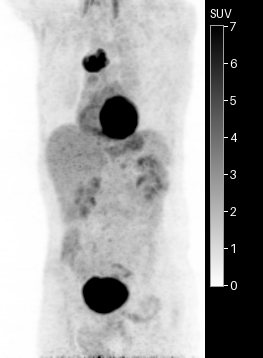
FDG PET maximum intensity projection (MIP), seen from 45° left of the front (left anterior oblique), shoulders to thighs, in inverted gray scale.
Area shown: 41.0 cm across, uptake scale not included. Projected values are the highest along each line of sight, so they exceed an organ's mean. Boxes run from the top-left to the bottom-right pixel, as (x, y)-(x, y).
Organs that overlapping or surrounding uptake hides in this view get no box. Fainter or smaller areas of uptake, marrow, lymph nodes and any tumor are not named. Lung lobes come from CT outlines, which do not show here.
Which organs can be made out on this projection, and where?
| Structure | Location | Uptake |
|---|---|---|
| heart | (74, 83)-(136, 139) | peak above SUV 7, the top of the scale |
| liver | (42, 124)-(118, 210) | projected value about SUV 2.6 |
| spleen | (133, 129)-(173, 171) | projected value about SUV 2.1 |
| stomach | (80, 127)-(149, 177) | peak above SUV 7, the top of the scale |
| left kidney | (131, 149)-(170, 211) | peak SUV 5.4 in this picture |
| right kidney | (66, 171)-(105, 225) | peak SUV 4.9 in this picture |
| urinary bladder | (80, 275)-(131, 316) | peak above SUV 7, the top of the scale |
There is a focus of increased uptake over the right upper lobe (peak above SUV 7, the top of the scale), at (82, 48)-(108, 72). There is a focus of increased uptake in the lower neck, left of the midline (peak SUV 4.4 in this picture), at (111, 0)-(120, 18). Focal uptake in the lower neck, near the midline, at (89, 0)-(94, 5): peak SUV 3.9 in this picture. A focus of increased uptake lies in the lower neck, right of the midline, at (83, 0)-(89, 13); peak SUV 3.8 in this picture.